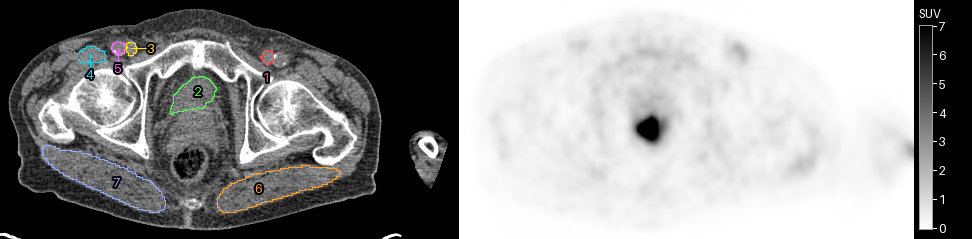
FDG PET/CT, transverse slice; CT on the left, PET in inverted gray scale on the right.
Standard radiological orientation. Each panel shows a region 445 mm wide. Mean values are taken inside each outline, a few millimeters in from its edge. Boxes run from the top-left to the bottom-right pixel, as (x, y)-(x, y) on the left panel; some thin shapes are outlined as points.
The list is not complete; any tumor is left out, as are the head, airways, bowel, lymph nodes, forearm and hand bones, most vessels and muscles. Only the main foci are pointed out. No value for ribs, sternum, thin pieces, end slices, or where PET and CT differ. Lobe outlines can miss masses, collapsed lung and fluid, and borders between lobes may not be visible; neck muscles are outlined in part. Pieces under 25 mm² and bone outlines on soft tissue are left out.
The slice passes through the pelvis.
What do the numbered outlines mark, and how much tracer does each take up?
1: left femoral vein
2: urinary bladder, peak SUV 2.3 in this picture
3: right femoral vein
4: right iliopsoas, SUVmean about 0.5
5: right femoral artery
6: left gluteus maximus, SUVmean about 0.5
7: right gluteus maximus, SUVmean about 0.5
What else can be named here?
Left femoral artery: (274, 53)-(289, 65)
Left iliopsoas: (297, 60)-(321, 89); SUVmean about 0.3
Left hip bone: outline (205, 40) (227, 42) (236, 56) (272, 79) (264, 83) (253, 99) (253, 113) (271, 130) (289, 137) (287, 144) (272, 152) (260, 153) (244, 164) (240, 162) (245, 139) (246, 83) (244, 79) (226, 81) (213, 70) (200, 67) (199, 50); SUVmean about 1.0
Right hip bone: outline (183, 40) (195, 40) (198, 45) (196, 61) (193, 64) (186, 62) (165, 78) (157, 76) (148, 86) (144, 114) (147, 158) (103, 138) (97, 132) (100, 125) (118, 120) (128, 112) (134, 99) (134, 106) (139, 101) (137, 86) (132, 79) (128, 78) (128, 82) (123, 76) (126, 66) (144, 62) (171, 43); SUVmean about 0.9
Coccyx or lowest sacrum: (185, 199)-(199, 209)
Left femur: (257, 80)-(356, 164); SUVmean about 0.5
Right femur: (38, 68)-(134, 141); SUVmean about 0.4
There is increased uptake at (176, 114)-(204, 142) (peak over SUV 7, where the scale ends).